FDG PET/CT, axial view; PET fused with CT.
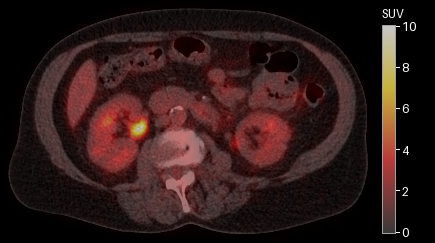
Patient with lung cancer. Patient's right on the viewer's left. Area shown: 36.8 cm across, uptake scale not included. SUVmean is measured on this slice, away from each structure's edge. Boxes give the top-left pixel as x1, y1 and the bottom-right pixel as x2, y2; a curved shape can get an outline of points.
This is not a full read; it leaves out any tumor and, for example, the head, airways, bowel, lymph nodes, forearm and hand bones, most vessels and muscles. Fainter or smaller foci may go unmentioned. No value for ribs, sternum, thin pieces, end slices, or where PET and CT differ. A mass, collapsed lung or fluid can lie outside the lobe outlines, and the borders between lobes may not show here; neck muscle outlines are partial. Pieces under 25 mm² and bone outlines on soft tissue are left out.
The slice passes through the abdomen.
[{"structure": "left kidney", "location": "x1=235 y1=113 x2=289 y2=166", "uptake": "SUVmean 2.4, above the liver"}, {"structure": "right kidney", "location": "x1=87 y1=93 x2=141 y2=171", "uptake": "SUVmean 2.6, above the liver"}, {"structure": "liver", "location": "x1=67 y1=59 x2=95 y2=125", "uptake": "SUVmean 2.0"}, {"structure": "pancreas", "location": "x1=165 y1=87 x2=183 y2=94"}, {"structure": "aorta", "location": "x1=168 y1=106 x2=186 y2=123", "uptake": "SUVmean 1.9, similar to the liver"}, {"structure": "inferior vena cava", "location": "x1=155 y1=115 x2=169 y2=126"}, {"structure": "left deep back muscles", "location": "x1=190 y1=181 x2=243 y2=217", "uptake": "SUVmean 0.6"}, {"structure": "right deep back muscles", "location": "x1=122 y1=189 x2=180 y2=222", "uptake": "SUVmean 0.7"}, {"structure": "left psoas", "location": "x1=205 y1=139 x2=229 y2=171", "uptake": "SUVmean 1.1"}, {"structure": "right psoas", "location": "x1=136 y1=142 x2=152 y2=180", "uptake": "SUVmean 1.1"}, {"structure": "vertebrae (parts of two levels)", "location": "x1=161 y1=130 x2=199 y2=151 and x1=188 y1=152 x2=197 y2=158 and x1=168 y1=156 x2=194 y2=165 and outline 190,172 194,175 194,180 192,182 190,180 183,190 189,207 189,211 184,211 181,198 174,189 167,188 167,181 168,179 178,181"}]
Increased uptake in or close to the right kidney lies at x1=103 y1=116 x2=113 y2=126 and x1=130 y1=118 x2=147 y2=137; highest among them: peak SUV 9.6 in this picture.